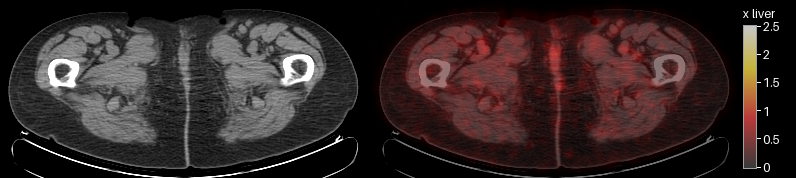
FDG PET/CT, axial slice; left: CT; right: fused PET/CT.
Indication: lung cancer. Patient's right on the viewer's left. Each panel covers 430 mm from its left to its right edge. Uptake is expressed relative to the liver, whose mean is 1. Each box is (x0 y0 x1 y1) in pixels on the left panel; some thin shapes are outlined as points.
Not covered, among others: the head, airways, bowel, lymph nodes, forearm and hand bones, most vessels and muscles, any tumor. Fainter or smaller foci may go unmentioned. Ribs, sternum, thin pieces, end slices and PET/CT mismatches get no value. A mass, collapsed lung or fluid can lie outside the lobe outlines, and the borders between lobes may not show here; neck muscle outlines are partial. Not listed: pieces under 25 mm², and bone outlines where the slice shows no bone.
Level of the upper thighs, below the pelvic bones.
On this slice:
Left gluteus maximus: (223 93 301 140); about 0.3 x liver
Right gluteus maximus: (68 95 153 141); about 0.3 x liver
Left femur: (283 54 313 84); about 0.2 x liver
Right femur: (48 58 78 87); about 0.3 x liver